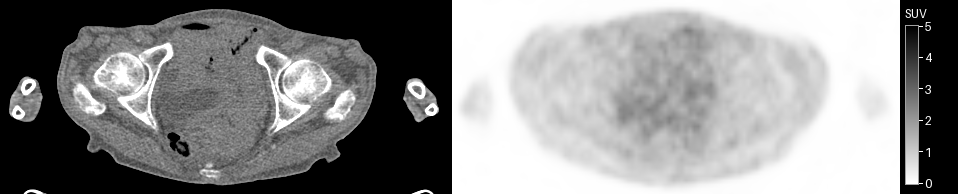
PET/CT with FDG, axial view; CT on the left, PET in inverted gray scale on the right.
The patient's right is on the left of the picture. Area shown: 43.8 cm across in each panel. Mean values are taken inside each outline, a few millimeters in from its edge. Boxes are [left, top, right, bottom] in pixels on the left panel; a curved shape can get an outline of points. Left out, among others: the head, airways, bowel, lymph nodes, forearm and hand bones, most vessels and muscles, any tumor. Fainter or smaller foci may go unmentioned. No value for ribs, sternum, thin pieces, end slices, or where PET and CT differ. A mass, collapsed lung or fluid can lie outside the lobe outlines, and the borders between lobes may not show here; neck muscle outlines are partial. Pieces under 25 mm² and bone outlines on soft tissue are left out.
The slice passes through the pelvis.
The bladder is at [159, 88, 219, 121], SUV up to 2.5 here. The left femoral artery is at [292, 38, 302, 48]. The right femoral artery is at [132, 30, 142, 41]. Left femoral vein at [283, 41, 293, 49]. The right femoral vein is at [143, 35, 151, 43]. Left gluteus maximus [242, 125, 339, 171]: mean SUV 0.8. Right gluteus maximus outline 85,118 104,119 142,136 173,156 181,169 169,171 120,151 89,129 83,120: mean SUV 0.7. Left iliopsoas muscle [303, 44, 325, 58]: mean SUV 0.8. Right iliopsoas muscle at [112, 36, 133, 48]. Left pelvic bone around the acetabulum, outline 258,45 290,59 290,66 279,73 277,86 308,105 307,111 274,132 269,129 275,118 274,93 268,70 255,58, mean SUV 1.1. Right pelvic bone around the acetabulum outline 166,42 173,47 173,55 161,65 151,90 152,128 135,117 118,98 134,92 148,81 148,67 138,60 138,55: mean SUV 1.1. Coccyx or lowest sacrum at [202, 169, 216, 177]. The left femur is at [283, 59, 331, 104] and [326, 90, 354, 119], mean SUV 1.0. Right femur, [94, 52, 144, 96] and [74, 84, 104, 114], mean SUV 0.9.